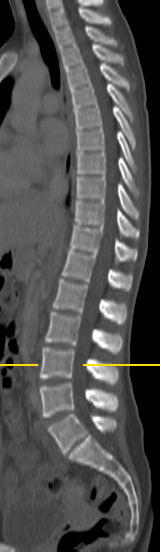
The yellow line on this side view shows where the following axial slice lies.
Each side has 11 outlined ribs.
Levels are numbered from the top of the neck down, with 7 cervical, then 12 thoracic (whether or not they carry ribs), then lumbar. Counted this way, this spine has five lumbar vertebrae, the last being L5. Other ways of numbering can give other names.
The line crosses the L3 vertebral body.
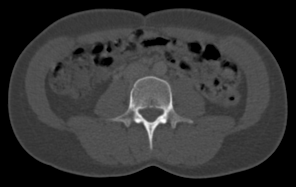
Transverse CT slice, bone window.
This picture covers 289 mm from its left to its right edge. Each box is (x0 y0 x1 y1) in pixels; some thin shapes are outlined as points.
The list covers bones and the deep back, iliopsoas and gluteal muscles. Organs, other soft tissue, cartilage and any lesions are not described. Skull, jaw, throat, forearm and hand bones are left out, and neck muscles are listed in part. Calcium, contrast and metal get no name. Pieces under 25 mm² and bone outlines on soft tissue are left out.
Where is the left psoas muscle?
At (174 79 202 114).
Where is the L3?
Outline 145,76 166,81 170,87 173,112 190,121 179,120 173,126 168,118 159,123 153,129 152,148 147,129 141,122 131,120 129,125 125,125 121,120 113,120 127,111 134,82.
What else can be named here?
Left paraspinal muscles: (156 124 218 163)
Right psoas muscle: (96 79 127 114)
Right paraspinal muscles: (83 124 147 162)